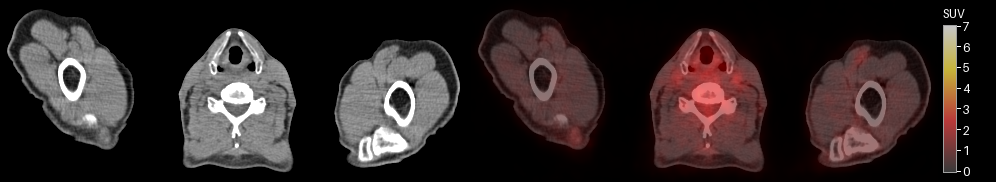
[18F]FDG PET/CT, axial view; left: CT; right: fused PET/CT.
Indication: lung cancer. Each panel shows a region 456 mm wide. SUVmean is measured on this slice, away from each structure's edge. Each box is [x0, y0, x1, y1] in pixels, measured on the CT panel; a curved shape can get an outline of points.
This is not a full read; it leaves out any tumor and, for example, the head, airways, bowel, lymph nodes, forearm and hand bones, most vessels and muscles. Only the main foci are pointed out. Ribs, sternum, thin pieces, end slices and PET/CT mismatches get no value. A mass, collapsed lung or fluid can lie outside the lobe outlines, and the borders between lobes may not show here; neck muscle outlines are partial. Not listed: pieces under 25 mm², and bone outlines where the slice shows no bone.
Level of the middle cervical spine.
| Structure | Location | Uptake |
|---|---|---|
| left paraspinal muscles (part) | [247, 128, 257, 139] | - |
| right paraspinal muscles (part) | [213, 132, 220, 139] | - |
| left clavicle | [358, 138, 372, 159] | - |
| left humerus | [384, 80, 414, 127] | mean SUV 0.4 |
| right humerus | [59, 57, 85, 102] | mean SUV 0.4 |
| left scapula | [372, 126, 406, 154] | mean SUV 0.8 |
| right scapula | [79, 115, 95, 123] | - |
| cervical vertebrae (parts of two levels) | [225, 83, 249, 93] and outline 224,89 228,97 236,100 243,100 250,89 252,101 264,98 263,111 245,116 237,124 240,134 235,131 234,136 235,124 221,111 210,110 208,97 221,101 233,117 243,115 252,101 228,102 221,96 | - |